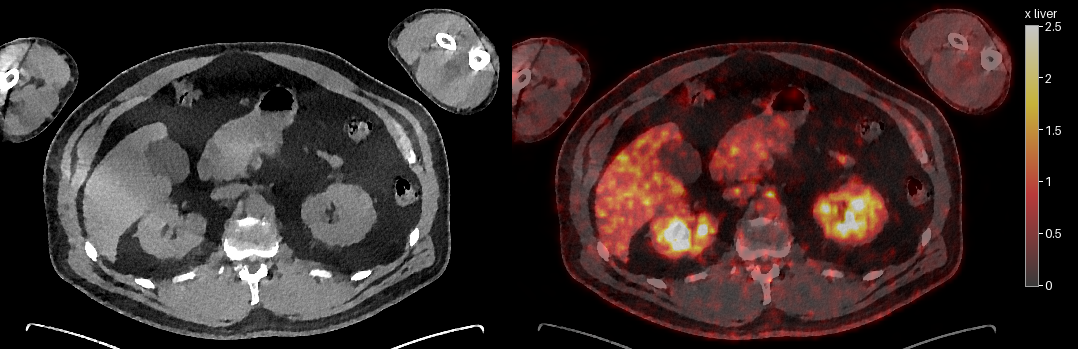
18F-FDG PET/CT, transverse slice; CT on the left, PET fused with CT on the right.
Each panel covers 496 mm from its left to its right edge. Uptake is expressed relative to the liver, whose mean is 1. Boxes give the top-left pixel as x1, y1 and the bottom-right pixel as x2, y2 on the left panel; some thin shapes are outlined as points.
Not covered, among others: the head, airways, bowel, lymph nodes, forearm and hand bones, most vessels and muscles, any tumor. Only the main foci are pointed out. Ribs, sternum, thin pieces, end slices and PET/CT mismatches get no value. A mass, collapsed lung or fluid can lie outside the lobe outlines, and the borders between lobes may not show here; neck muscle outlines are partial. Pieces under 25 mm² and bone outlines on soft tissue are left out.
Abdomen.
Gallbladder x1=144 y1=137 x2=188 y2=181: about 0.3 x liver. The left kidney is at x1=302 y1=183 x2=377 y2=244, about 1.5 x liver. Right kidney x1=136 y1=202 x2=205 y2=257: about 1.7 x liver. Liver, x1=83 y1=123 x2=165 y2=260 and x1=150 y1=174 x2=169 y2=197, here 1.0 times the whole liver's mean. The pancreas is at x1=215 y1=136 x2=277 y2=179, about 0.7 x liver. The stomach with its contents is at x1=215 y1=85 x2=297 y2=147, about 0.5 x liver. The aorta is at x1=245 y1=194 x2=268 y2=216, about 0.6 x liver. The IVC is at x1=210 y1=185 x2=240 y2=199, about 0.9 x liver. Left paraspinal muscles, x1=261 y1=273 x2=345 y2=316, about 0.2 x liver. Right paraspinal muscles x1=161 y1=281 x2=248 y2=320: about 0.1 x liver. Vertebrae (parts of two levels): x1=233 y1=218 x2=268 y2=230 and x1=226 y1=249 x2=275 y2=259 and x1=239 y1=268 x2=266 y2=303. Right ribs: x1=86 y1=243 x2=96 y2=260 and x1=172 y1=272 x2=205 y2=282 and x1=137 y1=280 x2=154 y2=288. The left ribs are at x1=408 y1=149 x2=416 y2=163 and x1=409 y1=229 x2=417 y2=245 and x1=307 y1=269 x2=331 y2=277 and x1=351 y1=270 x2=370 y2=280.
Increased uptake in or close to the left kidney lies at x1=310 y1=205 x2=317 y2=212 and x1=324 y1=198 x2=352 y2=235; brightest of these: peak above the display maximum of 2.5 x liver. On PET there is increased uptake at x1=150 y1=219 x2=177 y2=250 and x1=186 y1=224 x2=195 y2=236, in or next to the right kidney (brightest of these: peak above the display maximum of 2.5 x liver).